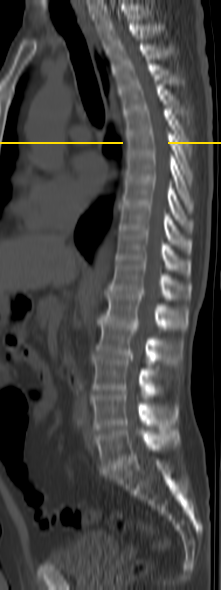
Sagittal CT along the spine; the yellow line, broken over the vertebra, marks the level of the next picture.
The line crosses the T7 vertebral body.
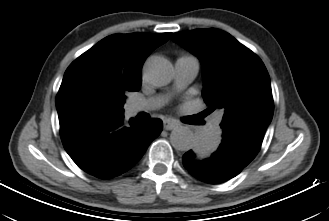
Transverse CT slice, soft-tissue window.
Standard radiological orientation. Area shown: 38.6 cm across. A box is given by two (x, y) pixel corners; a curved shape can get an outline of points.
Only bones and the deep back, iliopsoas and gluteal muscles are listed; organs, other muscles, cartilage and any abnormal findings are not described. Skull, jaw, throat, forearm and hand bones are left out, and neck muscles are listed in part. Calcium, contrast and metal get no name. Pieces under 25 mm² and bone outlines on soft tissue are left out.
Structures:
Part of T6: (156, 184)-(160, 192)
T7 vertebra: (142, 140)-(185, 187)
Left 4th rib: (239, 40)-(256, 52)
Left 5th rib: (271, 83)-(278, 103)
Left 6th rib: (262, 128)-(273, 153)
Left 7th rib: outline (244, 172) (245, 176) (243, 179) (232, 188) (227, 190) (213, 189) (213, 187) (224, 184) and (174, 162)-(179, 168)
Right 4th rib: (75, 44)-(91, 57)
Right 5th rib: (53, 77)-(60, 92)
Right 6th rib: (51, 112)-(58, 135)
Right 7th rib: (62, 152)-(85, 179)
Sternum: (154, 24)-(179, 32)
Left scapula: outline (300, 134) (302, 135) (302, 139) (299, 144) (289, 150) (276, 163) (263, 170) (259, 169) (262, 166) (279, 159) (286, 151) (288, 145)
Right scapula: (29, 145)-(73, 175)
Left deep back muscles: (163, 183)-(193, 199)
Right deep back muscles: (118, 180)-(154, 198)